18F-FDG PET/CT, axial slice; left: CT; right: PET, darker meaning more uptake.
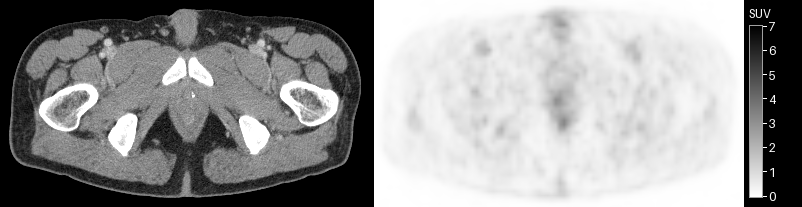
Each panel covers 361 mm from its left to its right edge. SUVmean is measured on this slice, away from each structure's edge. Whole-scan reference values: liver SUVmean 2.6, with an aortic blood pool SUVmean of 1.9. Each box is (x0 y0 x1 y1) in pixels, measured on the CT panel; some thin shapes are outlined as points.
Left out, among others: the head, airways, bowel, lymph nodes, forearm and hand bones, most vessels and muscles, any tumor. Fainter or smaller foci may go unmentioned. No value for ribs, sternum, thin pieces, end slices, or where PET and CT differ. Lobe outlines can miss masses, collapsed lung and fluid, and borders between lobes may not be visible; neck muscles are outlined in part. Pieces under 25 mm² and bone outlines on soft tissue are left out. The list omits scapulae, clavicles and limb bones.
Pelvis.
Structures:
- Left gluteus maximus: (207 128 332 182); mean SUV 0.6
- Right gluteus maximus: (37 131 169 182); mean SUV 0.6
- Left iliopsoas muscle: (271 55 298 77); mean SUV 0.5
- Right iliopsoas muscle: (73 57 101 79); mean SUV 0.7
- Left pelvic bone: (239 115 269 153) and (188 57 212 87); mean SUV 1.0
- Right pelvic bone: (108 114 137 154) and (162 58 186 85); mean SUV 1.1